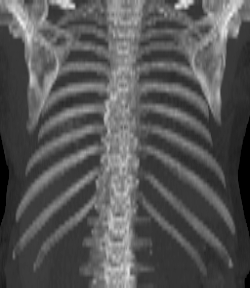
CT, coronal projection of the back half of the rib cage (maximum intensity).
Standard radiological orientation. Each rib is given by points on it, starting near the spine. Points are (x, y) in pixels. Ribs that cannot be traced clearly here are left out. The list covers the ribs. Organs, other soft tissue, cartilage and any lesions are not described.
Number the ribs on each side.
Right 2nd rib: (74, 11)
Right 4th rib: (96, 28) (75, 28)
Right 5th rib: (94, 47) (74, 47)
Right 6th rib: (93, 64) (73, 64)
Right 7th rib: (93, 85) (72, 87) (51, 99)
Right 8th rib: (93, 106) (72, 110) (51, 123)
Right 9th rib: (93, 127) (72, 135) (51, 147)
Right 10th rib: (92, 149) (71, 158) (49, 176)
Right 11th rib: (90, 176) (68, 193) (46, 214)
Right 12th rib: (88, 206) (65, 226) (42, 251)
Left 1st rib: (154, 1)
Left 2nd rib: (176, 11)
Left 3rd rib: (154, 20) (175, 22)
Left 4th rib: (154, 33) (174, 33)
Left 5th rib: (152, 46) (173, 45)
Left 6th rib: (152, 66) (173, 66) (192, 76)
Left 7th rib: (152, 87) (172, 89) (193, 98)
Left 8th rib: (151, 108) (172, 113) (193, 123)
Left 9th rib: (151, 129) (172, 138) (193, 149)
Left 10th rib: (151, 150) (171, 164) (191, 178)
Left 11th rib: (149, 178) (168, 195) (187, 215)
Left 12th rib: (146, 204) (166, 223) (185, 242)